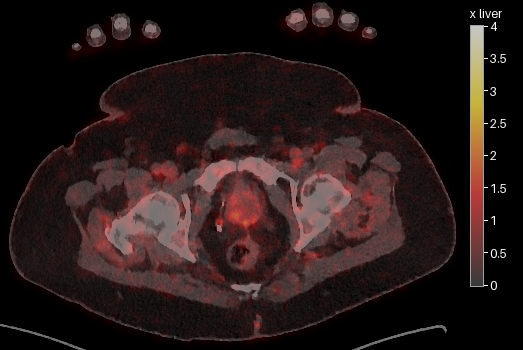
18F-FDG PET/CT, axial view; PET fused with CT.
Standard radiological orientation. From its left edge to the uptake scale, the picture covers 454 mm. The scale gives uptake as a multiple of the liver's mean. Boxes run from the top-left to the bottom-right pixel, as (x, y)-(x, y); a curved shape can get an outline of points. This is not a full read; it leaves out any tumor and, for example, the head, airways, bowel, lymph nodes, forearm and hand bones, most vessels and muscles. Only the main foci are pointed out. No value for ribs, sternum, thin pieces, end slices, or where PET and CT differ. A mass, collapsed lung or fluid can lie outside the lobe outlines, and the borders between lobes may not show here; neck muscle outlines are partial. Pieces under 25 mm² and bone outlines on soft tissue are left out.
Pelvic level.
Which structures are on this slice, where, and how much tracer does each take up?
Anatomy and uptake:
Left femoral artery: (303, 147)-(313, 155)
Right femoral artery: (152, 163)-(160, 172)
Left femoral vein: (289, 147)-(303, 162)
Right femoral vein: (161, 161)-(177, 175)
Left gluteus maximus: outline (391, 219) (396, 221) (400, 230) (399, 242) (393, 248) (334, 272) (291, 297) (272, 297) (271, 287) (304, 261) (357, 246); mean uptake 0.3 times the liver's
Right gluteus maximus: outline (89, 252) (124, 269) (185, 275) (205, 281) (222, 290) (226, 302) (212, 305) (162, 289) (109, 279) (87, 268) (84, 256); mean uptake 0.3 times the liver's
Left gluteus medius: (358, 221)-(374, 234)
Right gluteus medius: (92, 227)-(117, 257)
Left iliopsoas: (317, 146)-(350, 178); mean uptake 0.3 times the liver's
Right iliopsoas: (124, 169)-(151, 192); mean uptake 0.4 times the liver's
Left acetabulum, ischium and pubic bone: outline (245, 157) (261, 157) (268, 165) (295, 180) (297, 200) (303, 201) (311, 211) (329, 217) (329, 224) (300, 251) (295, 250) (301, 229) (291, 204) (290, 180) (279, 177) (275, 184) (265, 184) (255, 174) (239, 170) (239, 162); mean uptake 0.5 times the liver's
Right acetabulum and ischium: (158, 195)-(192, 260); mean uptake 0.4 times the liver's
Right pubic bone: (196, 158)-(235, 191); mean uptake 0.6 times the liver's
Sacrum: (232, 283)-(258, 291)
Left femur: (302, 174)-(352, 216); mean uptake 0.3 times the liver's
Right femur: (106, 191)-(178, 254); mean uptake 0.2 times the liver's